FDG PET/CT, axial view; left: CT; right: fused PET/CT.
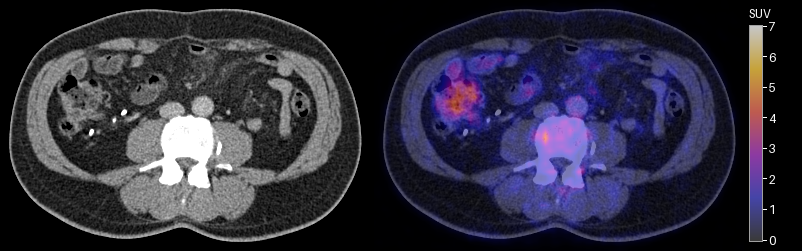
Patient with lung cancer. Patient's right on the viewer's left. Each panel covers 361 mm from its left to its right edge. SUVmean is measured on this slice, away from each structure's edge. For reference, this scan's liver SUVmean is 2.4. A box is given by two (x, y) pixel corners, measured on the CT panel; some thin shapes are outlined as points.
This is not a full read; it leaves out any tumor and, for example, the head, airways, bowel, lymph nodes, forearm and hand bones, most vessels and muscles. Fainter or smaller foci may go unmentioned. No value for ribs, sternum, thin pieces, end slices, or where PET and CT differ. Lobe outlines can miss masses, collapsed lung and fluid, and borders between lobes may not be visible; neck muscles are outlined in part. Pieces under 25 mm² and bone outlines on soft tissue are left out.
Abdominal level.
[{"structure": "aorta", "location": "(192, 95)-(212, 116)", "uptake": "mean SUV 1.6, below the liver"}, {"structure": "IVC", "location": "(160, 101)-(183, 117)", "uptake": "mean SUV 1.1, below the liver"}, {"structure": "left paraspinal muscles", "location": "(189, 174)-(251, 219)", "uptake": "mean SUV 1.0"}, {"structure": "right paraspinal muscles", "location": "(121, 174)-(179, 217)", "uptake": "mean SUV 1.0"}, {"structure": "left psoas muscle", "location": "(216, 123)-(249, 163)", "uptake": "mean SUV 0.9"}, {"structure": "right psoas muscle", "location": "(127, 120)-(163, 160)", "uptake": "mean SUV 0.8"}, {"structure": "vertebrae (parts of two levels)", "location": "(140, 115)-(212, 186) and (216, 164)-(231, 170) and (169, 169)-(182, 183) and (189, 171)-(200, 186)", "uptake": "mean SUV 2.4"}]
There is also increased uptake at (76, 93)-(88, 110) (SUV up to 4.5 here), outside the named organs.